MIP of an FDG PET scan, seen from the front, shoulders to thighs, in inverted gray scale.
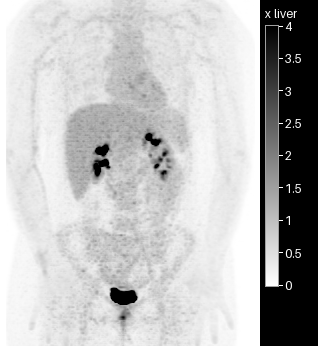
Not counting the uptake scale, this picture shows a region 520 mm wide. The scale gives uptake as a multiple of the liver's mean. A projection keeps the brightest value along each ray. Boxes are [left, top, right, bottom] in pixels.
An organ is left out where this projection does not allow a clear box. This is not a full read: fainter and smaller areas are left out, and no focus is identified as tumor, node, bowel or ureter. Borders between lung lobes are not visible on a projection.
Organs that stand out:
Heart: [102, 59, 167, 115]; peak uptake 1.8 times the liver's mean
Liver: [63, 101, 171, 199]; projected value about 1.2 x the liver's mean
Spleen: [140, 104, 187, 152]; projected value about 0.9 x the liver's mean
Left kidney: [137, 121, 176, 184]; peak above 4 times the liver's mean, the top of the scale
Right kidney: [81, 133, 115, 184]; peak above 4 times the liver's mean, the top of the scale
Urinary bladder: [108, 286, 138, 309]; peak above 4 times the liver's mean, the top of the scale
Further increased uptake at [118, 308, 129, 320] (peak uptake 3.8 times the liver's mean) lies outside the named organs, though on this projection it may overlap them.